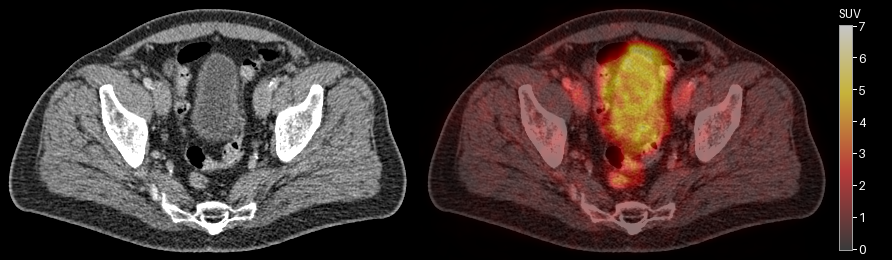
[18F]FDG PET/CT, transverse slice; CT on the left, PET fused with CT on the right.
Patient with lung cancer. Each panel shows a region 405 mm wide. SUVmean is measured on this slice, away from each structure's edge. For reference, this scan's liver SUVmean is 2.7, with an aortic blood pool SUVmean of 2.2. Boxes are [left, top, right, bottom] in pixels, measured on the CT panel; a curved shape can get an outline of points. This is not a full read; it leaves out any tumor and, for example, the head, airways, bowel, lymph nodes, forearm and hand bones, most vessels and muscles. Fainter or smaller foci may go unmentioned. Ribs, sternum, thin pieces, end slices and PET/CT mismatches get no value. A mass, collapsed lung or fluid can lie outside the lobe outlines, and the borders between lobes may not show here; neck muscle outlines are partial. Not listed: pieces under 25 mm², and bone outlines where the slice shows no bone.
Pelvic level.
Structures:
- Bladder: [194, 54, 237, 134]; SUV up to 5.6 here
- Left external iliac artery: [269, 77, 279, 88]
- Right external iliac artery: [143, 77, 151, 88]
- Left external iliac vein: [254, 80, 271, 116]; mean SUV 2.1, below the liver
- Right iliac vein: [152, 82, 170, 114]; mean SUV 2.1, below the liver
- Left gluteus maximus: [257, 160, 378, 222]; mean SUV 0.6
- Right gluteus maximus: outline 48,154 130,189 158,206 167,215 168,225 154,227 124,211 54,190 46,184 40,170; mean SUV 0.6
- Left gluteus medius: [296, 91, 371, 171]; mean SUV 0.7
- Right gluteus medius: [45, 98, 104, 165]; mean SUV 0.8
- Left gluteus minimus: outline 332,88 342,91 338,122 319,147 306,151 325,119; mean SUV 0.9
- Right gluteus minimus: outline 82,89 93,94 97,121 113,142 119,159 98,144 83,127 77,102 78,92; mean SUV 0.9
- Left iliopsoas muscle: [274, 63, 336, 108]; mean SUV 0.8
- Right iliopsoas muscle: [89, 68, 150, 114]; mean SUV 0.8
- Left iliac bone: [275, 85, 322, 161]; mean SUV 1.1
- Right iliac bone: [100, 85, 147, 167] and [152, 188, 156, 196]; mean SUV 1.1
- Sacrum: [162, 194, 256, 233]; mean SUV 0.8
Increased uptake in or close to the bladder lies at [184, 45, 245, 147]; SUV up to 5.7 here.